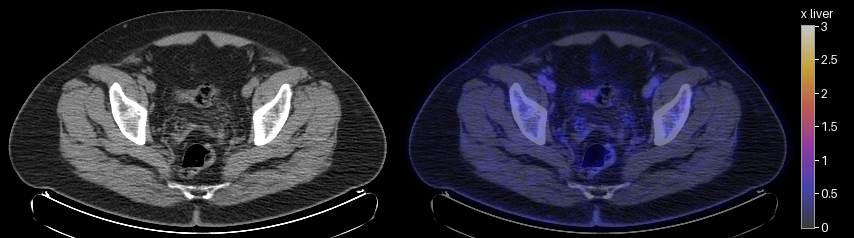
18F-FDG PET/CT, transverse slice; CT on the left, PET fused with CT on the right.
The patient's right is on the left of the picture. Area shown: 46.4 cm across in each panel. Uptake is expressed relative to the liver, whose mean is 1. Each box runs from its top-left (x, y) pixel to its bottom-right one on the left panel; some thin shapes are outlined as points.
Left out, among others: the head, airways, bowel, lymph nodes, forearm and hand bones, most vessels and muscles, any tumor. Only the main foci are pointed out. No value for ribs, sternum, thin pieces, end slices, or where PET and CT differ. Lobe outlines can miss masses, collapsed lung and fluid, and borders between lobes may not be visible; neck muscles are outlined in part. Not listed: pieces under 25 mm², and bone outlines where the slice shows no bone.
The slice passes through the pelvis.
Left external iliac artery: (250, 78) to (258, 86). Right external iliac artery at (138, 75) to (146, 84). Left external iliac vein: (242, 84) to (252, 97). Right external iliac vein at (145, 81) to (155, 93). Left gluteus maximus, (217, 147) to (329, 203), mean uptake 0.2 times the liver's. The right gluteus maximus is at (61, 137) to (173, 205), mean uptake 0.2 times the liver's. The left gluteus medius is at (275, 89) to (337, 156), mean uptake 0.2 times the liver's. The right gluteus medius is at (59, 93) to (99, 145), mean uptake 0.3 times the liver's. The left gluteus minimus is at outline (304, 89) (314, 92) (307, 114) (288, 137) (279, 140) (279, 135) (294, 110) (296, 97), mean uptake 0.2 times the liver's. The right gluteus minimus is at (87, 89) to (123, 139), mean uptake 0.3 times the liver's. The left iliopsoas is at (253, 68) to (297, 107), mean uptake 0.2 times the liver's. Right iliopsoas, (98, 69) to (145, 104), mean uptake 0.3 times the liver's. Left ilium, (253, 84) to (291, 145), mean uptake 0.5 times the liver's. The right ilium is at (109, 83) to (146, 144), mean uptake 0.5 times the liver's. Sacrum at (169, 183) to (228, 198).